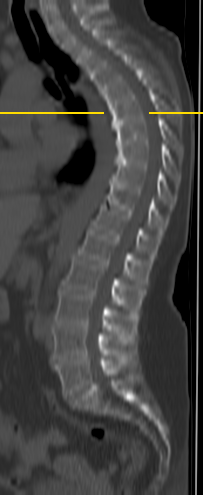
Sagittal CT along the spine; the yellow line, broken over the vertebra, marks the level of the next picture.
The line runs through the body of T7.
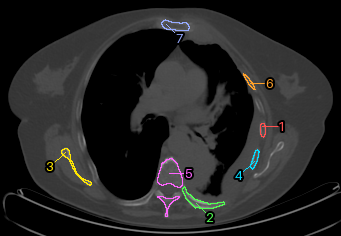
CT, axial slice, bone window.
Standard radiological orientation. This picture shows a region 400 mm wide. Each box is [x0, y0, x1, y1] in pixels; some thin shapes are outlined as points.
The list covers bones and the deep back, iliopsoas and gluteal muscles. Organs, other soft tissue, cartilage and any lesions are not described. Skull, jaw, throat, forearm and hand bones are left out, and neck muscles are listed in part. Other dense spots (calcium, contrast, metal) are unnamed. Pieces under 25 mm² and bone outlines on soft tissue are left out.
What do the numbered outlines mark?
1: left 6th rib
2: left 8th rib
3: right scapula
4: left 7th rib
5: T7 vertebra
6: left 4th rib
7: sternum
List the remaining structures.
Part of T8: [156, 191, 162, 195]
Left 5th rib: [256, 100, 263, 112]
Right 4th rib: [85, 60, 96, 83]
Right 6th rib: [78, 133, 85, 151]
Right 7th rib: [89, 162, 98, 183]
Right 8th rib: [121, 182, 156, 205]
Left scapula: [254, 142, 283, 177]
Left deep back muscles: [172, 202, 191, 215]
Right deep back muscles: [148, 200, 161, 211]